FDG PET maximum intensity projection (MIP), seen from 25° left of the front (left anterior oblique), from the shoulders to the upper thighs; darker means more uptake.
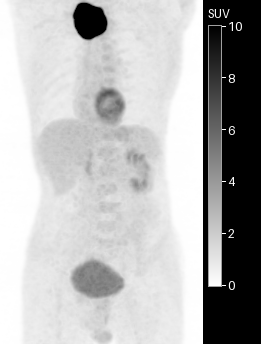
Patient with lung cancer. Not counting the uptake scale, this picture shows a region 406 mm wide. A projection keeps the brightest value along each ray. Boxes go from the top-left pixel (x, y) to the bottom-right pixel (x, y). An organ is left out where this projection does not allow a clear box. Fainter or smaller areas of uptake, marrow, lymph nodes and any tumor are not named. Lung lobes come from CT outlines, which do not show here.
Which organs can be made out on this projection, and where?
Organs that stand out:
- Heart: (70, 74) to (127, 129); peak SUV 6.8 in this picture
- Liver: (36, 116) to (115, 197); projected value about SUV 2.0
- Spleen: (123, 124) to (161, 168); projected value about SUV 1.8
- Left kidney: (119, 139) to (156, 197); peak SUV 4.5 in this picture
- Urinary bladder: (69, 260) to (125, 300); peak SUV 5.4 in this picture
Increased uptake at the levels from the lower neck down to the chest, near the midline covers (71, 0) to (109, 42) (peak over SUV 10, where the scale ends).